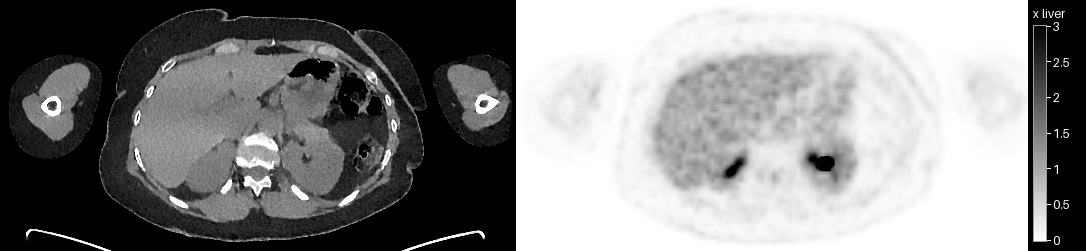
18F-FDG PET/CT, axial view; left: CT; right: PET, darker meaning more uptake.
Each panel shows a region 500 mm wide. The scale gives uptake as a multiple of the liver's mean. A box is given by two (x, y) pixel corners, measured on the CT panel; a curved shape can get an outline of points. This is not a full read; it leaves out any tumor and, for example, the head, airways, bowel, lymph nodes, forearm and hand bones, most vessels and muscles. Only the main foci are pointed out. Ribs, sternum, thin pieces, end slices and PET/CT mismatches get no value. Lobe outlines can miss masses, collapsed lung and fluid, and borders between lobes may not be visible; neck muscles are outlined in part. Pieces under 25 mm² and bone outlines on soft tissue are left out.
Abdominal level.
Structures:
- Left adrenal gland: (287, 129)-(294, 135)
- Left kidney: (285, 141)-(344, 194); mean uptake 1.4 times the liver's
- Right kidney: (187, 142)-(234, 189); mean uptake 1.4 times the liver's
- Liver: (140, 53)-(303, 186); here 1.0 times the whole liver's mean
- Pancreas: (276, 86)-(329, 140); mean uptake 0.7 times the liver's
- Stomach: (285, 55)-(340, 117); mean uptake 0.7 times the liver's
- Aorta: (258, 112)-(281, 134); mean uptake 0.9 times the liver's
- Inferior vena cava: (226, 115)-(251, 137); mean uptake 0.8 times the liver's
- Left deep back muscles: (261, 187)-(311, 216); mean uptake 0.2 times the liver's
- Right deep back muscles: (204, 190)-(251, 218); mean uptake 0.3 times the liver's
- Left humerus: (476, 93)-(498, 114); mean uptake 0.1 times the liver's
- Right humerus: (41, 95)-(60, 115); mean uptake 0.1 times the liver's
- Vertebrae (parts of two levels): (242, 133)-(278, 152) and (238, 161)-(272, 168) and (244, 178)-(271, 195)
- Right ribs: (163, 59)-(174, 70) and (146, 87)-(153, 96) and (135, 110)-(139, 124) and (135, 148)-(143, 169) and (221, 180)-(231, 192) and (169, 196)-(187, 207)
- Left ribs: (368, 73)-(376, 83) and (386, 94)-(390, 104) and (392, 119)-(396, 130) and (381, 150)-(390, 169) and (291, 186)-(308, 200) and (340, 190)-(357, 204)
Increased uptake in or close to the left kidney lies at (291, 153)-(318, 171); peak above 3 times the liver's mean, the top of the scale. Increased uptake in or close to the right kidney lies at (207, 157)-(227, 177); peak above 3 times the liver's mean, the top of the scale.